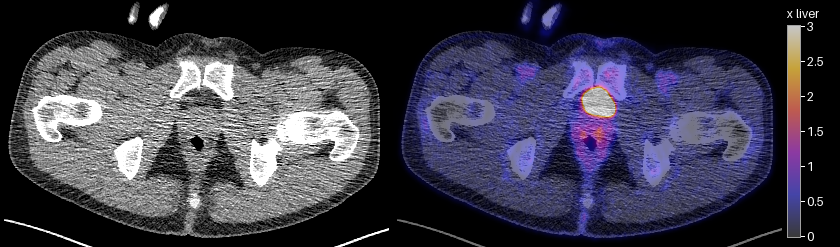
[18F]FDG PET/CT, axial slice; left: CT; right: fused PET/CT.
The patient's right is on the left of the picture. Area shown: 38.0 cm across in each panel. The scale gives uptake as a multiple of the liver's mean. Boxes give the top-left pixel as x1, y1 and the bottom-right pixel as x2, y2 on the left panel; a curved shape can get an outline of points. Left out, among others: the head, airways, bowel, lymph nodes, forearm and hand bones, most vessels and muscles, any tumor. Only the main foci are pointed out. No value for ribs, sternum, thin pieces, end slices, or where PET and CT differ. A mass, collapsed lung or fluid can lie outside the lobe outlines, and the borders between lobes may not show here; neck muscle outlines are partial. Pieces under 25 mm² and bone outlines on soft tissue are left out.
Pelvic level.
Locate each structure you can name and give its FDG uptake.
[{"structure": "left femoral vein", "location": "x1=264 y1=75 x2=269 y2=80"}, {"structure": "left gluteus maximus", "location": "x1=213 y1=161 x2=351 y2=220", "uptake": "mean uptake 0.2 times the liver's"}, {"structure": "right gluteus maximus", "location": "x1=33 y1=142 x2=174 y2=215", "uptake": "mean uptake 0.2 times the liver's"}, {"structure": "left iliopsoas", "location": "x1=283 y1=73 x2=322 y2=106", "uptake": "mean uptake 0.2 times the liver's"}, {"structure": "right iliopsoas", "location": "x1=84 y1=65 x2=120 y2=92", "uptake": "mean uptake 0.2 times the liver's"}, {"structure": "left ischium", "location": "x1=250 y1=139 x2=280 y2=185", "uptake": "mean uptake 0.5 times the liver's"}, {"structure": "left pubic bone", "location": "x1=203 y1=62 x2=233 y2=100", "uptake": "mean uptake 0.8 times the liver's"}, {"structure": "right ischium", "location": "x1=115 y1=136 x2=142 y2=178", "uptake": "mean uptake 0.5 times the liver's"}, {"structure": "right pubic bone", "location": "x1=170 y1=61 x2=199 y2=98", "uptake": "mean uptake 0.8 times the liver's"}, {"structure": "coccyx or lowest sacrum", "location": "x1=190 y1=193 x2=199 y2=208"}, {"structure": "left femur", "location": "x1=276 y1=111 x2=358 y2=161", "uptake": "mean uptake 0.1 times the liver's"}, {"structure": "right femur", "location": "x1=32 y1=95 x2=102 y2=142", "uptake": "mean uptake 0.2 times the liver's"}]
There is also increased uptake at x1=189 y1=87 x2=222 y2=116 (peak above 3 times the liver's mean, the top of the scale).